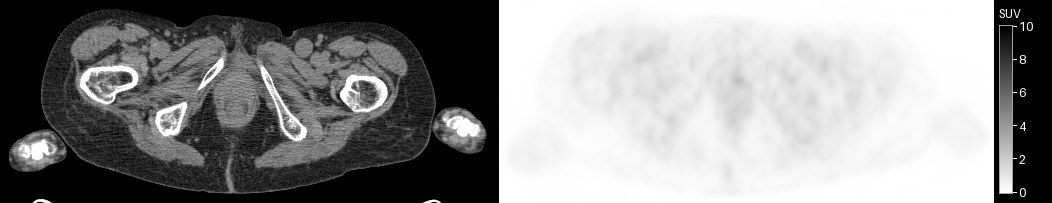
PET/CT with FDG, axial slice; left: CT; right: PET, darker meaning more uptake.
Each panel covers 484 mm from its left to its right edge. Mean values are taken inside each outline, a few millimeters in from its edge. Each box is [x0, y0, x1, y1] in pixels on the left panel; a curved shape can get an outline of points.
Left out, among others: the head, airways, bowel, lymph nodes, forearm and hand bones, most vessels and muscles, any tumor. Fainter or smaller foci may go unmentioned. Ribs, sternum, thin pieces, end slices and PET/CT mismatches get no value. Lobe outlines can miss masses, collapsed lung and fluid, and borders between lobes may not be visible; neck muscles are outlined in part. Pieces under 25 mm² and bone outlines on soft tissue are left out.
Pelvic level.
Left gluteus maximus, [258, 117, 362, 168], SUVmean about 0.8. The right gluteus maximus is at outline 114,108 133,111 147,128 199,152 202,162 186,164 147,153 135,144 126,126 110,111, SUVmean about 0.8. Left iliopsoas at [338, 71, 347, 79]. Right iliopsoas, [124, 49, 143, 67], SUVmean about 1.4. Left inferior pubic (ischiopubic) ramus and ischium, outline 258,65 265,68 285,107 306,129 302,139 291,139 281,128 277,109, SUVmean about 1.3. Right ischium, [155, 101, 186, 136], SUVmean about 1.2. Right inferior pubic (ischiopubic) ramus: [198, 57, 223, 88]. Left femur [340, 74, 387, 112]: SUVmean about 0.9. Right femur, [80, 65, 138, 103], SUVmean about 0.8.